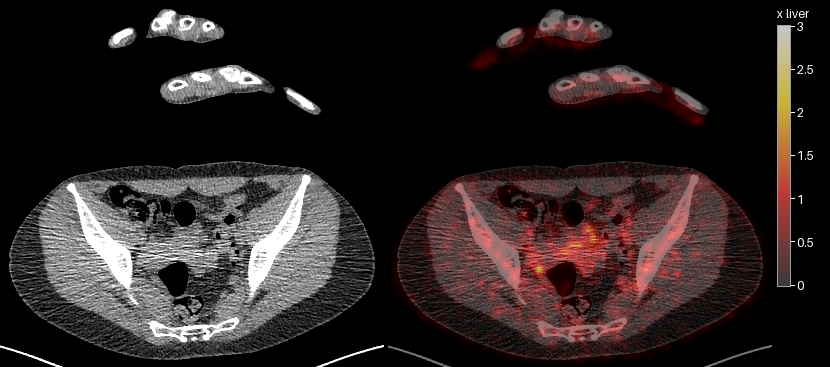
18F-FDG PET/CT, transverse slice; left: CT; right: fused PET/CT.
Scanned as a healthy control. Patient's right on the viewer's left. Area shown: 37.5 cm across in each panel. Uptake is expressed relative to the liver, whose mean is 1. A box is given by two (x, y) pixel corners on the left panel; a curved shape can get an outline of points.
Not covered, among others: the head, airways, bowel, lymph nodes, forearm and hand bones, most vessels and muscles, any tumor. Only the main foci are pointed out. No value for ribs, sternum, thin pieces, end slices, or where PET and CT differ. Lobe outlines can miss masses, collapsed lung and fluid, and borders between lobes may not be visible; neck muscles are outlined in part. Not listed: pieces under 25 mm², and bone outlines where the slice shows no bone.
The slice passes through the pelvis.
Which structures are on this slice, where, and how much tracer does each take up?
Anatomy and uptake:
Left iliac artery: (237, 219)-(244, 226)
Right iliac artery: (135, 222)-(141, 231)
Left iliac vein: (235, 227)-(245, 243)
Right iliac vein: (137, 232)-(145, 245)
Left gluteus maximus: outline (325, 258) (330, 258) (331, 268) (322, 285) (275, 312) (257, 328) (238, 331) (240, 321) (269, 292) (290, 283); mean uptake 0.2 times the liver's
Right gluteus maximus: outline (49, 270) (70, 273) (110, 293) (144, 319) (153, 338) (138, 337) (110, 318) (78, 305) (54, 285); mean uptake 0.3 times the liver's
Left gluteus medius: (277, 193)-(336, 278); mean uptake 0.2 times the liver's
Right gluteus medius: outline (49, 204) (54, 204) (59, 210) (65, 234) (74, 248) (110, 285) (80, 272) (49, 269) (40, 232) (41, 215); mean uptake 0.3 times the liver's
Left gluteus minimus: outline (308, 189) (321, 193) (318, 208) (304, 237) (286, 249) (299, 226) (303, 195); mean uptake 0.3 times the liver's
Right gluteus minimus: outline (65, 196) (73, 204) (80, 231) (107, 269) (100, 268) (81, 251) (66, 229) (61, 214) (61, 199); mean uptake 0.3 times the liver's
Left iliopsoas: (243, 183)-(297, 238); mean uptake 0.3 times the liver's
Right iliopsoas: (81, 192)-(139, 246); mean uptake 0.2 times the liver's
Left ilium: outline (305, 175) (310, 180) (302, 195) (298, 226) (252, 291) (248, 278) (252, 247) (279, 223); mean uptake 0.6 times the liver's
Right ilium: outline (69, 184) (73, 184) (99, 225) (130, 253) (130, 285) (118, 282) (105, 259) (89, 243); mean uptake 0.6 times the liver's
Sacrum: (149, 318)-(237, 342); mean uptake 0.5 times the liver's